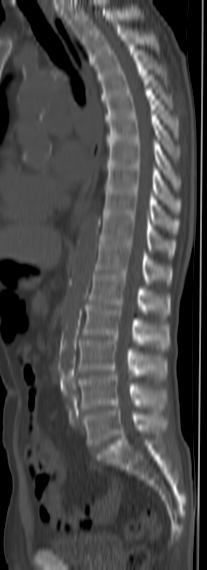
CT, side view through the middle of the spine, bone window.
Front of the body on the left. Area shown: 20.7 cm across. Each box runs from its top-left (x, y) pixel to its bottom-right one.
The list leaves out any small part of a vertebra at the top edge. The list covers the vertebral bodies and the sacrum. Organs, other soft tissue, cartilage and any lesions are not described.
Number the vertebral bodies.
The vertebral bodies shown are:
T1: (63, 3) to (83, 20)
T2: (75, 19) to (96, 39)
T3: (84, 35) to (107, 56)
T4: (95, 55) to (118, 76)
T5: (102, 74) to (128, 94)
T6: (106, 95) to (133, 116)
T7: (110, 118) to (138, 139)
T8: (109, 140) to (139, 164)
T9: (108, 170) to (138, 189)
T10: (105, 190) to (137, 214)
T11: (102, 218) to (133, 244)
T12: (96, 245) to (128, 271)
L1: (91, 275) to (124, 304)
L2: (84, 305) to (119, 334)
L3: (80, 340) to (116, 369)
L4: (81, 375) to (117, 406)
L5: (84, 410) to (122, 444)
Sacrum and coccyx: (97, 435) to (185, 539)